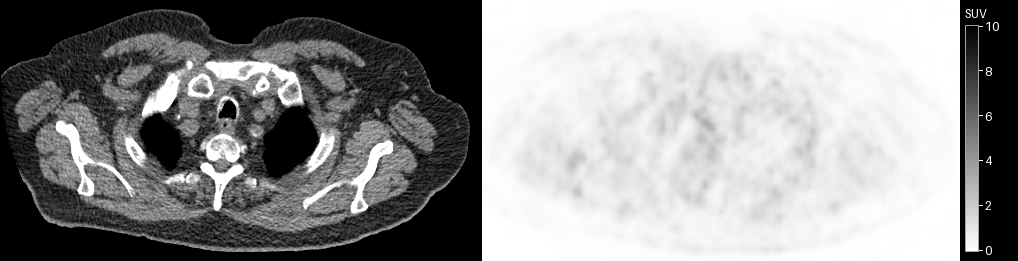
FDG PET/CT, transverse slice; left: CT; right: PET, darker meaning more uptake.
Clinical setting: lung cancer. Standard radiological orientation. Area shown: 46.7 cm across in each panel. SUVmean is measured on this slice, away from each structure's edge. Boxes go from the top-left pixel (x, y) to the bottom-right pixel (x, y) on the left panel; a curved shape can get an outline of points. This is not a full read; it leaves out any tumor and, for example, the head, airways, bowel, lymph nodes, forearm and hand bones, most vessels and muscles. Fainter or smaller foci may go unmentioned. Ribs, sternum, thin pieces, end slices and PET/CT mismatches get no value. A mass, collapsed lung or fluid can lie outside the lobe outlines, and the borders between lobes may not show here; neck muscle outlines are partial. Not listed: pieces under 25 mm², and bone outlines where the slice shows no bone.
The slice passes through the thoracic inlet.
Left upper lobe (264, 109) to (316, 176): SUVmean 0.6. Right upper lobe at (143, 115) to (180, 165). The left deep back muscles are at (226, 180) to (262, 208), SUVmean 0.7. The right deep back muscles are at (177, 175) to (214, 205), SUVmean 1.2. Left clavicle: (255, 76) to (270, 91). Right clavicle (185, 73) to (212, 96): SUVmean 1.0. The left scapula is at outline (386, 140) (391, 142) (392, 150) (379, 158) (374, 173) (362, 190) (365, 209) (351, 211) (356, 189) (350, 183) (348, 186) (336, 185) (305, 205) (326, 186) (340, 179) (352, 181) (364, 168) (371, 149), SUVmean 1.0. The right scapula is at outline (59, 121) (72, 124) (84, 151) (95, 162) (112, 166) (128, 187) (106, 167) (89, 164) (85, 172) (93, 183) (93, 192) (90, 195) (80, 193) (81, 176) (69, 140) (56, 129), SUVmean 1.1. The sternum is at (204, 61) to (262, 80). Vertebrae (parts of two levels) (208, 134) to (239, 160) and outline (203, 163) (213, 168) (217, 174) (225, 174) (234, 166) (242, 168) (240, 173) (232, 176) (223, 186) (217, 210) (214, 208) (217, 185) (214, 178) (201, 168) and (186, 174) to (197, 180) and (246, 180) to (254, 185): SUVmean 1.9. Right ribs: (143, 74) to (177, 116) and (126, 138) to (145, 165) and (169, 174) to (184, 181). Left ribs at (278, 72) to (302, 105) and (306, 137) to (333, 171).